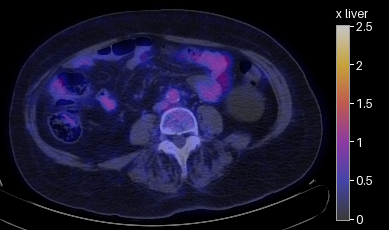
[18F]FDG PET/CT, axial slice; fused image.
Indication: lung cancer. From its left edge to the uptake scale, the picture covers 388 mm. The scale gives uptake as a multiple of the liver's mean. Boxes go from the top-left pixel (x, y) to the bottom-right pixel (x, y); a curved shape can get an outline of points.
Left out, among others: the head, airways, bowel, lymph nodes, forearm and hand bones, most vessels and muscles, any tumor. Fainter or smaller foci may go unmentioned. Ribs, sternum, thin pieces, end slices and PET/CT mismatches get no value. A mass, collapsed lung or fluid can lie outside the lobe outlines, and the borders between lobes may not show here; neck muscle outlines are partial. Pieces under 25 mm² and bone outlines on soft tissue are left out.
Abdominal level.
The aorta is at (168, 89) to (178, 102). The inferior vena cava is at (154, 101) to (167, 109). The left deep back muscles are at (189, 147) to (229, 185), mean uptake 0.2 times the liver's. The right deep back muscles are at (130, 155) to (178, 191), mean uptake 0.2 times the liver's. Left psoas, (199, 107) to (221, 133), mean uptake 0.2 times the liver's. Right psoas (132, 115) to (154, 144): mean uptake 0.2 times the liver's. The vertebrae (parts of two levels) are at (160, 108) to (197, 134) and outline (189, 138) (192, 138) (195, 143) (185, 159) (186, 172) (182, 176) (182, 169) (175, 155) (162, 148) (170, 142) (181, 149) and (193, 138) to (199, 143) and (158, 141) to (166, 149), mean uptake 0.6 times the liver's.